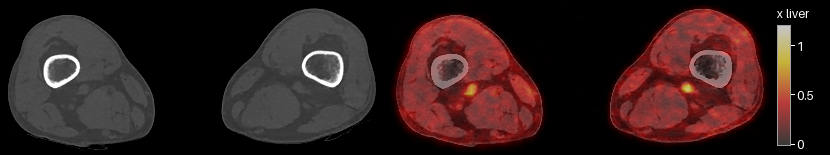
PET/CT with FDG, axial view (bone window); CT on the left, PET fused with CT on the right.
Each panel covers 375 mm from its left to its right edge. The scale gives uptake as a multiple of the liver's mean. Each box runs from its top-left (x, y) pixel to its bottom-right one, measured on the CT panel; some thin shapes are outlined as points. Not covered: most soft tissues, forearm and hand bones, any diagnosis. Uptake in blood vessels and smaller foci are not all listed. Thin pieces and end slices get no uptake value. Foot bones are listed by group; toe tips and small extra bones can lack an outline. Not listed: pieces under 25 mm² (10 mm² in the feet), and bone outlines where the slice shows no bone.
The slice passes through the thighs.
Outlined structures:
- Left femur: (302, 49) to (344, 87); mean uptake 0.1 times the liver's
- Right femur: (43, 52) to (80, 87); mean uptake 0.1 times the liver's